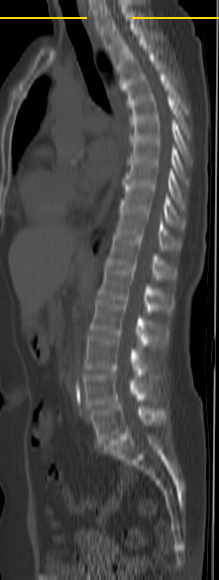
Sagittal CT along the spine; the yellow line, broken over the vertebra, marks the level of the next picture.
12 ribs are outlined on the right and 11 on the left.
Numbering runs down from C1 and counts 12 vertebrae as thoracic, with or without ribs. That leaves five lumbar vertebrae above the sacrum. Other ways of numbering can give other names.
The line crosses the T1 vertebral body.
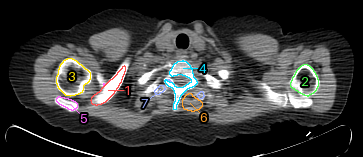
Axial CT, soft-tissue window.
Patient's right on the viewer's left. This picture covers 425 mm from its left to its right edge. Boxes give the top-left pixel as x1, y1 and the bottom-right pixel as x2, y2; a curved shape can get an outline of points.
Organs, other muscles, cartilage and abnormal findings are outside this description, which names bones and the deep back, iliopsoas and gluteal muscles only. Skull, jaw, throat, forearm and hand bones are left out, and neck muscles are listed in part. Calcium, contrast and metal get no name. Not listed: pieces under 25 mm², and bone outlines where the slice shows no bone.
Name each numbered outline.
1: right clavicle
2: left humerus
3: right humerus
4: T1 vertebra
5: right scapula
6: left deep back muscles
7: T2 vertebra
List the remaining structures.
Left clavicle: x1=265 y1=86 x2=286 y2=104
Left scapula: x1=287 y1=87 x2=311 y2=106
Right deep back muscles: x1=154 y1=92 x2=172 y2=109
Right ribs: x1=139 y1=64 x2=170 y2=83 and x1=144 y1=80 x2=158 y2=94
Left rib: x1=219 y1=71 x2=226 y2=78